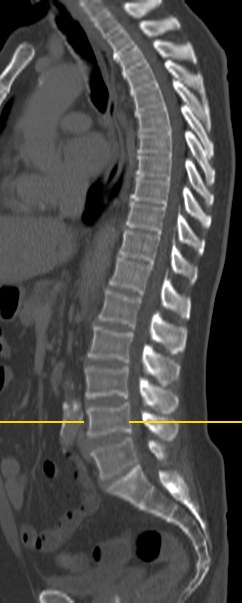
The yellow line on this side view shows where the following axial slice lies.
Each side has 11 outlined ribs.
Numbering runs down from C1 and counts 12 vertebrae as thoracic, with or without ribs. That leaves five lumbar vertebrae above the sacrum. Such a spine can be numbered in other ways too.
The line runs through the body of L4.
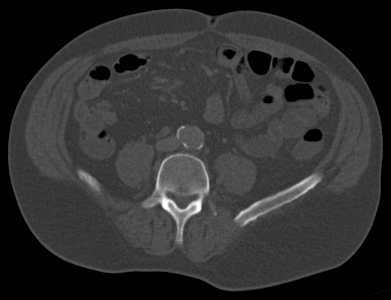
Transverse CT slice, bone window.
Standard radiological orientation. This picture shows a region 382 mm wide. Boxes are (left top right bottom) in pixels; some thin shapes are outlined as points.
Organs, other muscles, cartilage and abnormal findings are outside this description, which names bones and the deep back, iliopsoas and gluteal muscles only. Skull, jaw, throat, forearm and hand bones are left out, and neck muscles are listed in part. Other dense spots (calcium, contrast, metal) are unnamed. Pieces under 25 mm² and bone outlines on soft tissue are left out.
Labeled structures:
L4: (143 155 208 243)
Left pelvic bone: outline 313,173 320,173 322,180 300,197 243,226 235,224 234,219 240,211 292,187
Right pelvic bone: (77 168 102 195)
Left paraspinal muscles: (186 214 235 259)
Right paraspinal muscles: (117 211 173 252)
Left psoas muscle: (216 154 253 193)
Right psoas muscle: (117 142 152 187)